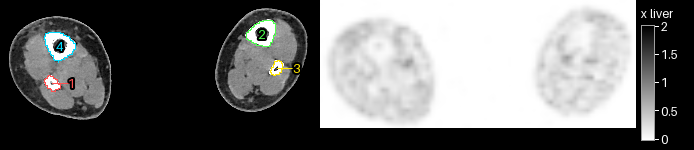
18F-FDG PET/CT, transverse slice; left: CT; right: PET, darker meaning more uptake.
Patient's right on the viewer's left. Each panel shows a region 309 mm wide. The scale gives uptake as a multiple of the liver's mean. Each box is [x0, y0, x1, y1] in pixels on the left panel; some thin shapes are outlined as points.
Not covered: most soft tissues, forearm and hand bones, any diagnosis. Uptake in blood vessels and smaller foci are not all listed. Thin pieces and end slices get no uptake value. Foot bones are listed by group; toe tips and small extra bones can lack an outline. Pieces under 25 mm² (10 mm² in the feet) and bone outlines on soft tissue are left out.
The slice passes through the lower legs.
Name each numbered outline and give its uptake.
1: right fibula
2: left tibia, mean uptake 0.1 times the liver's
3: left fibula
4: right tibia, mean uptake 0.1 times the liver's